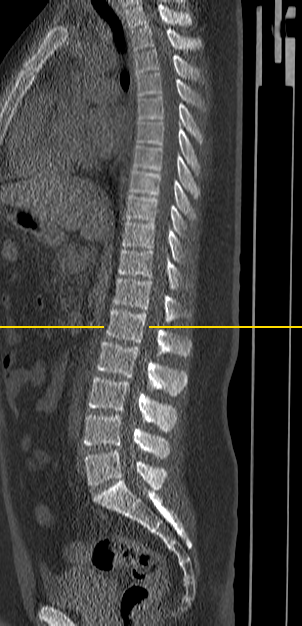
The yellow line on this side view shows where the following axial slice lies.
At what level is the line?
The line crosses the L1 vertebral body.
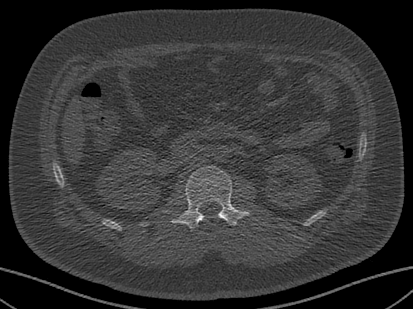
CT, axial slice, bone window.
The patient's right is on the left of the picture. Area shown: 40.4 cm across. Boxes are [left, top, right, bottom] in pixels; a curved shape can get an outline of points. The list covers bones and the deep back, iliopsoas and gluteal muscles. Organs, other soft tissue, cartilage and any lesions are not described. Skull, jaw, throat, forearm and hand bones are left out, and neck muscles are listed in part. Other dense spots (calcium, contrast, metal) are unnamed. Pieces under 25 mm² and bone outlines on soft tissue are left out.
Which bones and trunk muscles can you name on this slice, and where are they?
L1 vertebra: [171, 165, 248, 228]. Left 10th rib at [359, 132, 365, 158]. The left 11th rib is at [303, 209, 327, 224]. Right 10th rib at [52, 162, 64, 186]. The right 11th rib is at [102, 218, 121, 229]. The left deep back muscles are at [220, 216, 296, 265]. Right deep back muscles: [126, 225, 208, 265]. Left psoas: [234, 176, 253, 203]. Right psoas at [169, 182, 181, 206].